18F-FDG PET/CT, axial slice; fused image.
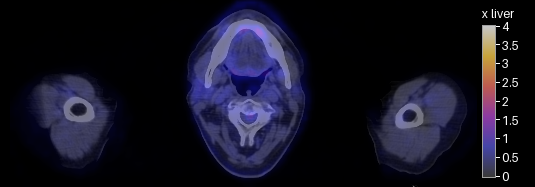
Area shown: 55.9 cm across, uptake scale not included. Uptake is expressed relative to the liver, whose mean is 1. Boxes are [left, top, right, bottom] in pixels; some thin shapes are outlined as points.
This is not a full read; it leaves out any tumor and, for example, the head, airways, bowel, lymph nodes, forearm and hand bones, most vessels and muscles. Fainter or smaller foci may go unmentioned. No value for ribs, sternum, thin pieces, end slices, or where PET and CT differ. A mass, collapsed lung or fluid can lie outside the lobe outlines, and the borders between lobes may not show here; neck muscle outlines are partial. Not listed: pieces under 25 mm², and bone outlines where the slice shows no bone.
Level of the upper cervical spine.
Left humerus [396, 103, 423, 128]: mean uptake 0.2 times the liver's. Right humerus, [63, 97, 93, 121], mean uptake 0.2 times the liver's. The cervical vertebra is at [228, 99, 273, 145], mean uptake 0.5 times the liver's.